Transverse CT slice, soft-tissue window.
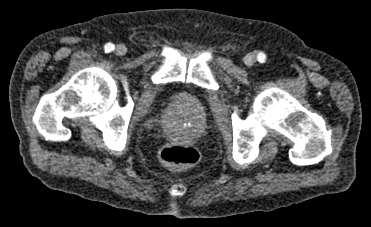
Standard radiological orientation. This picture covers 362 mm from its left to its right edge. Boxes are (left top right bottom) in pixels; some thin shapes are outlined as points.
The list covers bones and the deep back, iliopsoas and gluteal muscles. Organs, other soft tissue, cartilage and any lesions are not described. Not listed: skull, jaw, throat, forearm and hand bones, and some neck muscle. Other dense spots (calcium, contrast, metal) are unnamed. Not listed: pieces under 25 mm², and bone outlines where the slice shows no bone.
Pelvic level.
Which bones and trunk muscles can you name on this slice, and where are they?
The left ischium is at (231 113 266 164). Left pubis: (187 53 218 88). The right acetabulum and ischium are at (91 96 133 150). Right pubis: (151 48 186 82). Coccyx or lowest sacrum: (171 185 182 195). Left femur at (253 87 331 164). Right femur at (33 67 116 140). Left gluteus maximus: (194 166 335 204). Right gluteus maximus: outline 36,145 53,153 84,157 113,166 149,186 150,198 131,198 95,182 43,169 33,156. Left iliopsoas muscle at (287 74 309 101). Right iliopsoas muscle: (71 51 95 65).